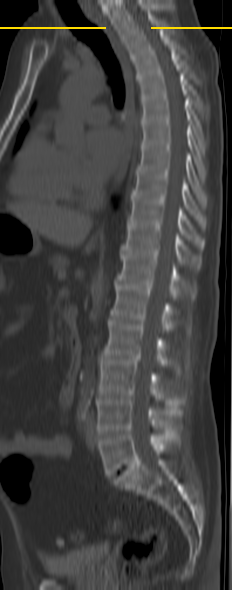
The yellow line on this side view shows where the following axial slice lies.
The line runs through the body of T2.
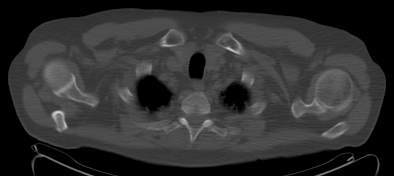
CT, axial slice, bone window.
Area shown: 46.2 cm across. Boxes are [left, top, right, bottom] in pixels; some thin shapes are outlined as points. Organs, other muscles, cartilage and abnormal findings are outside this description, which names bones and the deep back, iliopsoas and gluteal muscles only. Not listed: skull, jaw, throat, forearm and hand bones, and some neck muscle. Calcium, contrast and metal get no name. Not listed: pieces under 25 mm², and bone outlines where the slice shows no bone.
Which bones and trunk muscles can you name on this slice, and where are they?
Labeled structures:
- T2 vertebra: [181, 93, 209, 114] and [182, 123, 211, 141]
- Part of T3: [210, 126, 225, 136] and [164, 122, 179, 133] and [203, 120, 210, 124] and [180, 118, 186, 122]
- Left 1st rib: [241, 72, 252, 86]
- Left 2nd rib: [250, 103, 264, 115]
- Right 1st rib: [136, 64, 151, 76]
- Right 2nd rib: [119, 88, 132, 103]
- Right 3rd rib: [146, 122, 165, 129]
- Left clavicle: [219, 34, 246, 56]
- Right clavicle: [158, 30, 183, 46]
- Left humerus: [313, 68, 353, 113]
- Right humerus: [43, 59, 75, 92]
- Left scapula: [292, 98, 326, 116] and [323, 121, 348, 137]
- Right scapula: [55, 80, 97, 105] and [50, 111, 66, 130]
- Left deep back muscles: [197, 132, 221, 148]
- Right deep back muscles: [165, 128, 188, 144]